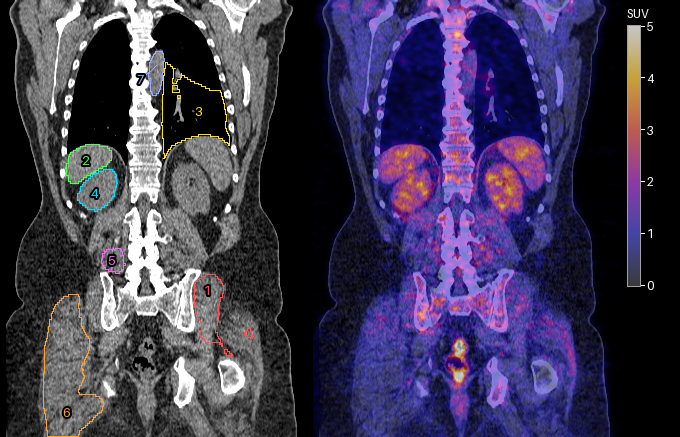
[18F]FDG PET/CT, coronal slice; CT on the left, PET fused with CT on the right.
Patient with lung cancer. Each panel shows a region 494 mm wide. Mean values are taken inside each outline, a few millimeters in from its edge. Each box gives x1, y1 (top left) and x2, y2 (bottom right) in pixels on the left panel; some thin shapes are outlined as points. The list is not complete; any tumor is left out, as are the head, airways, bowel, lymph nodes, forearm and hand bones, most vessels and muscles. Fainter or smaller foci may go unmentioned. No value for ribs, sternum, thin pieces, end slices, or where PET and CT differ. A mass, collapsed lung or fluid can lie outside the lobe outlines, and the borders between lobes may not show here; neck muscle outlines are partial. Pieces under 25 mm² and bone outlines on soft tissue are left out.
The plane lies in the back part of the trunk.
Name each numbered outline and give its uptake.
1: left gluteus medius, SUVmean 1.3
2: liver, SUVmean 2.5
3: left lower lobe, SUVmean 0.7, well below the liver
4: right kidney, SUVmean 2.6, similar to the liver
5: right deep back muscles, SUVmean 1.2
6: right gluteus maximus, SUVmean 0.8
7: aorta, SUVmean 1.5, below the liver
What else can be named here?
Left kidney: x1=171 y1=163 x2=209 y2=215; SUVmean 2.8, similar to the liver
Right lower lobe: x1=68 y1=68 x2=130 y2=162; SUVmean 0.7, well below the liver
Left upper lobe: x1=153 y1=13 x2=220 y2=89; SUVmean 0.6, well below the liver
Right upper lobe: x1=75 y1=21 x2=129 y2=89; SUVmean 0.8, well below the liver
Spleen: x1=185 y1=137 x2=231 y2=190; SUVmean 2.4, similar to the liver
Left deep back muscles: x1=163 y1=244 x2=184 y2=265
Left gluteus maximus: x1=230 y1=311 x2=257 y2=357 and x1=226 y1=418 x2=243 y2=436
Right gluteus medius: x1=85 y1=276 x2=102 y2=322; SUVmean 1.3
Left ilium: x1=176 y1=268 x2=200 y2=331; SUVmean 1.7
Left hip bone: x1=173 y1=356 x2=193 y2=408; SUVmean 1.5
Right ilium: x1=100 y1=272 x2=116 y2=329; SUVmean 2.0
Right ischium: x1=103 y1=381 x2=114 y2=395
Sacrum: x1=115 y1=283 x2=179 y2=325; SUVmean 1.9
Right clavicle: x1=77 y1=0 x2=82 y2=1
Left femur: x1=218 y1=360 x2=243 y2=395; SUVmean 0.7
Left humerus: x1=229 y1=0 x2=259 y2=12; SUVmean 0.7
Left scapula: x1=208 y1=0 x2=244 y2=33 and x1=243 y1=66 x2=249 y2=104; SUVmean 1.6
Right scapula: outline 73,0 76,0 78,2 79,4 79,12 77,16 73,20 71,20 70,22 67,22 65,24 61,32 61,35 59,36 58,52 56,56 56,68 54,75 54,87 53,88 54,110 51,113 50,109 51,108 52,90 54,83 54,68 55,67 55,58 57,52 57,43 58,42 58,32 55,23 57,20 57,17 61,17 62,15 65,14 68,9 71,9 73,7; SUVmean 1.2
Vertebrae (parts of 17 levels): x1=115 y1=0 x2=135 y2=10 and x1=148 y1=0 x2=164 y2=7 and x1=127 y1=9 x2=152 y2=27 and x1=130 y1=30 x2=154 y2=44 and x1=130 y1=43 x2=154 y2=55 and x1=131 y1=56 x2=148 y2=68 and x1=129 y1=69 x2=147 y2=83 and x1=129 y1=83 x2=148 y2=98 and x1=132 y1=98 x2=154 y2=113 and x1=130 y1=113 x2=156 y2=128 and x1=127 y1=129 x2=158 y2=147 and x1=128 y1=148 x2=159 y2=164 and x1=129 y1=167 x2=158 y2=185 and x1=131 y1=188 x2=156 y2=202 and x1=124 y1=206 x2=140 y2=235 and x1=146 y1=208 x2=160 y2=237 and outline 129,225 132,227 136,240 139,236 141,238 146,236 148,240 154,225 157,235 162,238 167,234 170,236 170,241 165,243 155,239 152,258 150,258 143,245 136,260 131,245 133,242 129,239 and x1=127 y1=244 x2=157 y2=278 and outline 127,266 129,266 129,273 132,278 140,278 135,288 132,286 129,279 124,275 and x1=150 y1=266 x2=168 y2=286; SUVmean 2.1
Right ribs: outline 116,11 122,13 123,16 120,16 119,18 112,18 111,20 107,20 106,22 100,23 97,27 94,27 96,21 103,19 104,17 115,13 and x1=80 y1=41 x2=85 y2=50 and x1=73 y1=60 x2=78 y2=68 and x1=68 y1=79 x2=73 y2=87 and x1=65 y1=96 x2=71 y2=104 and x1=63 y1=111 x2=69 y2=119 and x1=62 y1=128 x2=67 y2=136 and x1=62 y1=146 x2=65 y2=155 and x1=60 y1=169 x2=64 y2=177 and x1=66 y1=201 x2=70 y2=207 and x1=80 y1=214 x2=85 y2=217
Left ribs: x1=165 y1=0 x2=182 y2=10 and x1=154 y1=9 x2=161 y2=16 and x1=195 y1=21 x2=204 y2=29 and x1=207 y1=39 x2=213 y2=46 and x1=214 y1=56 x2=219 y2=65 and x1=218 y1=73 x2=224 y2=82 and x1=224 y1=90 x2=229 y2=98 and x1=227 y1=105 x2=232 y2=113 and x1=229 y1=124 x2=232 y2=132 and x1=232 y1=144 x2=235 y2=153 and x1=232 y1=173 x2=237 y2=181 and x1=225 y1=203 x2=229 y2=211
Increased uptake in or close to the left kidney lies at x1=176 y1=176 x2=179 y2=179 and x1=187 y1=204 x2=189 y2=207; highest among them: peak SUV 4.4 in this picture. Increased uptake in or close to the right kidney lies at x1=105 y1=182 x2=107 y2=185; peak SUV 4.3 in this picture.
There is also increased uptake at x1=141 y1=341 x2=151 y2=355 and x1=140 y1=369 x2=150 y2=382 (brightest of these: peak above SUV 5, the top of the scale), outside the named organs.